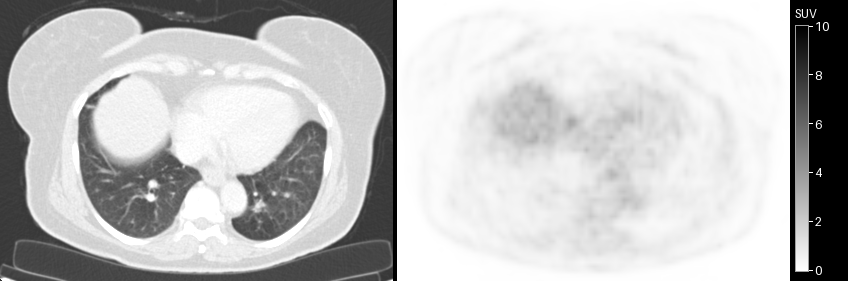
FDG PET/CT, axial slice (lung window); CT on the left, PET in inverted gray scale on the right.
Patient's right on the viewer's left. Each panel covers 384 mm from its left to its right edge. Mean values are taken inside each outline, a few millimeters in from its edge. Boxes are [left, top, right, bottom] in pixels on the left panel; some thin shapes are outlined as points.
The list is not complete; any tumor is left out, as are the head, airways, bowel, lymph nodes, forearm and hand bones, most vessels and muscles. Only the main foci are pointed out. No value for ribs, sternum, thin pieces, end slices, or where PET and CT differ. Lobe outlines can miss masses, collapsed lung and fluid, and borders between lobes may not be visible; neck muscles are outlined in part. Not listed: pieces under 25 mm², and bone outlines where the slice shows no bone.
Lower chest and upper abdomen.
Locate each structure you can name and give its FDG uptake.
[{"structure": "liver", "location": "[95, 77, 169, 154]", "uptake": "SUVmean about 2.4"}, {"structure": "left lower lobe", "location": "[232, 120, 326, 240]", "uptake": "SUVmean about 0.6"}, {"structure": "right lower lobe", "location": "[78, 118, 200, 237]", "uptake": "SUVmean about 0.7"}, {"structure": "right middle lobe", "location": "outline 126,75 114,88 99,98 91,117 78,122 81,109 90,95 113,78"}, {"structure": "myocardium", "location": "[220, 94, 297, 168]", "uptake": "SUVmean about 1.2"}, {"structure": "right atrium", "location": "[174, 109, 214, 156]", "uptake": "SUVmean about 1.8"}, {"structure": "left ventricle", "location": "[234, 103, 283, 154]", "uptake": "SUVmean about 1.2"}, {"structure": "right ventricle", "location": "[192, 86, 277, 136]", "uptake": "SUVmean about 1.5"}, {"structure": "aorta", "location": "[221, 181, 246, 213]", "uptake": "SUVmean about 2.0"}, {"structure": "inferior vena cava", "location": "[175, 143, 200, 163]"}, {"structure": "left deep back muscles", "location": "[207, 240, 246, 259]", "uptake": "SUVmean about 1.0"}, {"structure": "right deep back muscles", "location": "[155, 237, 196, 256]", "uptake": "SUVmean about 1.0"}, {"structure": "vertebrae (parts of two levels)", "location": "[184, 192, 220, 221] and [173, 225, 227, 244] and [199, 245, 204, 251]"}, {"structure": "right ribs", "location": "[112, 72, 119, 76] and [73, 95, 86, 116] and [73, 144, 79, 171] and [97, 215, 148, 243]"}, {"structure": "left ribs", "location": "[284, 78, 296, 86] and [318, 104, 331, 128] and [324, 149, 330, 174] and [255, 215, 308, 246]"}]